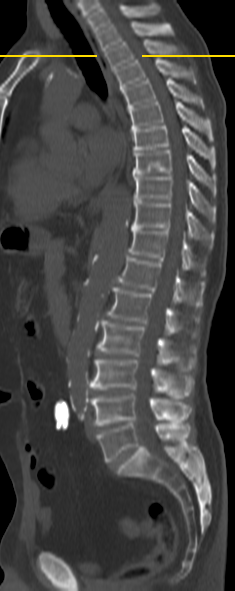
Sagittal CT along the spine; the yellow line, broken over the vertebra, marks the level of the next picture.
Level: T3.
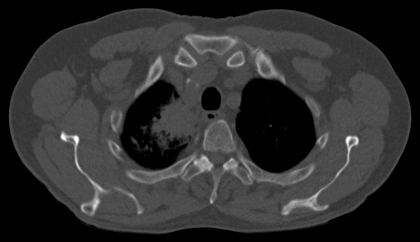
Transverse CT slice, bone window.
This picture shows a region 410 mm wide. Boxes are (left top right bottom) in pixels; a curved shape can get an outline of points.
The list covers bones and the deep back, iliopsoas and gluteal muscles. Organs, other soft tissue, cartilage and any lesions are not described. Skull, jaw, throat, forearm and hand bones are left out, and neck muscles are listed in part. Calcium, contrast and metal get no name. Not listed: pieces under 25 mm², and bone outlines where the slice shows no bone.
Labeled structures:
- T3 vertebra: (202 121 235 152) and (210 167 229 201)
- Part of T4: (181 155 212 180) and (224 158 252 185)
- Left 1st rib: (253 50 285 83)
- Left 2nd rib: (306 98 318 117)
- Left 3rd rib: (316 133 328 149)
- Left 4th rib: outline 238,154 262,171 276,175 305,169 309,165 314,165 314,168 306,177 281,185 275,181 254,179 237,157
- Right 1st rib: outline 159,56 161,59 160,75 135,97 136,89
- Right 2nd rib: (110 112 121 131)
- Right 3rd rib: (109 141 121 160)
- Right 4th rib: outline 193,154 192,160 177,176 146,183 127,174 127,170 157,172 167,169
- Sternum: (185 35 238 54)
- Left clavicle: (227 48 247 67)
- Right clavicle: (172 45 196 67)
- Left scapula: outline 347,135 355,135 358,143 351,148 346,166 318,196 319,202 328,205 327,208 315,210 299,206 282,213 283,205 290,199 308,197 334,177 346,160
- Right scapula: outline 62,131 78,135 77,157 81,168 105,188 118,186 132,193 143,208 142,213 137,214 131,197 114,189 100,196 94,213 81,209 81,204 92,197 93,188 75,164 73,146 61,139
- Left deep back muscles: (219 175 248 203)
- Right deep back muscles: (176 175 209 201)